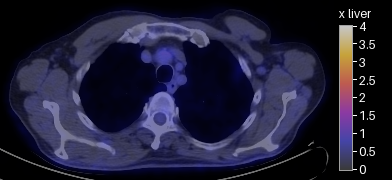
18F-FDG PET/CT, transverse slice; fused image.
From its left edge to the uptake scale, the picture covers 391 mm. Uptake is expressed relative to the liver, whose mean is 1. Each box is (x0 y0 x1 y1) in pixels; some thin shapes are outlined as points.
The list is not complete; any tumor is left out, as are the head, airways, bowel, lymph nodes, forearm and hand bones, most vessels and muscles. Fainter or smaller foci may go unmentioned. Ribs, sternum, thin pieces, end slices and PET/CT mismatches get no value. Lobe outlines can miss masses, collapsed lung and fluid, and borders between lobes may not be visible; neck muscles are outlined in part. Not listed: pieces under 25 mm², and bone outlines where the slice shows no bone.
Thoracic level.
Left lower lobe (180 115 238 141): mean uptake 0.2 times the liver's. The left upper lobe is at (174 42 252 125), mean uptake 0.2 times the liver's. The right upper lobe is at (80 44 165 130), mean uptake 0.2 times the liver's. Left deep back muscles, (161 133 186 150), mean uptake 0.3 times the liver's. Right deep back muscles (128 129 152 148): mean uptake 0.3 times the liver's. Left scapula: outline 291,91 295,92 295,96 286,103 285,113 272,135 277,147 268,150 263,146 257,146 235,154 237,148 255,144 276,126 283,112 282,95. Right scapula at outline 44,101 57,103 60,122 67,130 87,139 99,139 112,151 76,139 67,139 64,142 66,157 58,156 55,151 60,144 60,138 54,126 53,115 44,107. Sternum: (144 22 193 39). Vertebrae (parts of two levels): (153 92 171 103) and (141 100 178 134) and (152 134 159 148). The right ribs are at (77 64 88 80) and (74 93 79 104) and (79 113 95 130). Left ribs: (240 58 250 77) and (253 92 260 103) and (243 114 254 129) and (190 140 225 149).